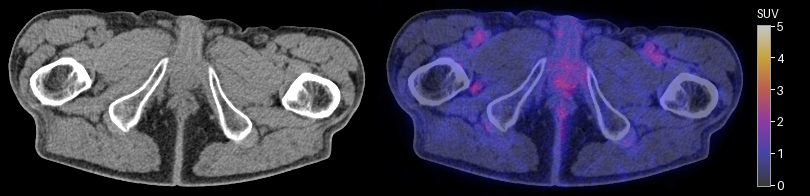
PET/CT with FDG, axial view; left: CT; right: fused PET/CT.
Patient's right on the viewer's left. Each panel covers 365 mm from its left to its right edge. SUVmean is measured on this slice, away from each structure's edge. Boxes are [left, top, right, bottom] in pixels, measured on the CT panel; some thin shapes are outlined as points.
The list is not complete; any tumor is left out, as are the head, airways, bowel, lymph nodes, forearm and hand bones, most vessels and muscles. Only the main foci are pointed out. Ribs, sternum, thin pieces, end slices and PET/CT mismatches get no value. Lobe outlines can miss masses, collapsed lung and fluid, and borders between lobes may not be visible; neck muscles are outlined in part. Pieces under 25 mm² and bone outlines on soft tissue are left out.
The slice passes through the pelvis.
Anatomy and uptake:
Left gluteus maximus: [198, 127, 322, 175]; SUVmean 0.6
Right gluteus maximus: [46, 116, 157, 169]; SUVmean 0.7
Left iliopsoas: [287, 65, 299, 75]
Right iliopsoas: [70, 47, 88, 60]
Left inferior pubic (ischiopubic) ramus and ischium: outline 209,67 214,70 229,103 251,122 251,129 240,141 227,137 221,126 220,113 210,89; SUVmean 0.7
Right inferior pubic (ischiopubic) ramus and ischium: outline 166,58 163,75 143,104 137,121 128,130 116,126 110,118 110,104 139,90 149,80 156,65; SUVmean 0.7
Left femur: [283, 72, 340, 118]; SUVmean 0.5
Right femur: [29, 57, 90, 105]; SUVmean 0.5